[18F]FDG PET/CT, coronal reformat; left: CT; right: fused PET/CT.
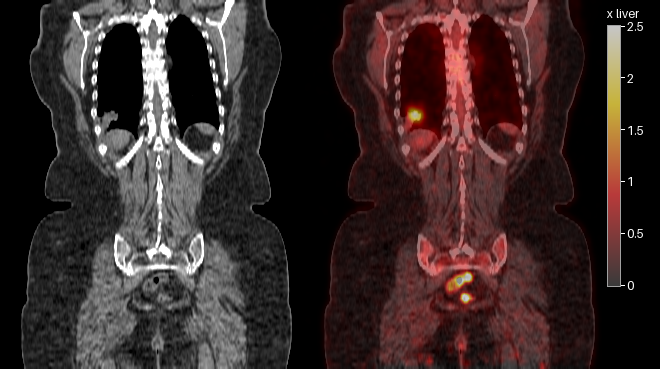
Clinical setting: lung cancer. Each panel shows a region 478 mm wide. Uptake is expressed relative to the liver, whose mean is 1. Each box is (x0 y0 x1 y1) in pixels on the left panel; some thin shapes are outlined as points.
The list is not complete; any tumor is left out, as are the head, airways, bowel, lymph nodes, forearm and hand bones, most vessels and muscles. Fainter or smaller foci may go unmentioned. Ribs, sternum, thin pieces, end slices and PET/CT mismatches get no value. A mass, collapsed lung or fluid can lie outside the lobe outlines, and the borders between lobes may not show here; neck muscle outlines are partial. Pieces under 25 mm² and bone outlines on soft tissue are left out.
The plane lies in the back part of the trunk.
Liver: (107 128 129 149). The left lower lobe is at (166 38 218 133), mean uptake 0.3 times the liver's. The right lower lobe is at (97 50 141 133) and (110 125 113 127), mean uptake 0.3 times the liver's. Left upper lobe (169 16 202 40): mean uptake 0.3 times the liver's. Right upper lobe, (100 25 140 58), mean uptake 0.4 times the liver's. Spleen at (196 122 213 133). Aorta: (169 56 173 68). Left deep back muscles, (162 147 198 246) and (156 0 170 12), mean uptake 0.3 times the liver's. The right deep back muscles are at (120 153 155 249) and (131 0 148 15), mean uptake 0.3 times the liver's. The left gluteus maximus is at (190 241 245 368), mean uptake 0.3 times the liver's. Right gluteus maximus, (77 241 132 368), mean uptake 0.3 times the liver's. The left ilium is at (188 235 203 274), mean uptake 0.7 times the liver's. Right ilium (114 235 129 274): mean uptake 0.8 times the liver's. Sacrum, (128 244 189 274), mean uptake 0.7 times the liver's. Left scapula: outline 226,0 233,0 233,2 232,3 231,8 229,9 229,12 228,13 227,18 225,19 224,24 222,25 222,27 221,28 221,33 222,34 222,37 223,38 223,40 224,41 224,46 225,47 225,62 226,63 226,71 227,72 227,80 226,81 226,83 224,83 224,78 226,77 226,72 225,71 225,56 224,55 224,44 223,43 222,38 221,37 221,34 219,33 218,28 217,27 213,27 213,25 212,24 207,24 207,22 220,22 221,21 222,16 224,15 224,9 225,8 225,3 226,2. The right scapula is at outline 73,13 77,13 79,24 83,31 94,31 97,25 100,25 94,33 89,33 86,38 82,63 83,90 81,87 81,56 85,41 84,34 76,24. Vertebrae (parts of 17 levels) at (151 0 154 8) and (148 9 157 15) and (135 13 151 24) and (153 16 167 24) and (144 25 147 33) and (158 25 161 33) and (144 41 149 52) and (155 41 160 52) and (144 53 161 62) and (145 63 162 77) and (147 75 164 90) and (159 88 166 99) and (149 91 153 99) and (149 103 151 108) and (163 103 165 108) and (147 113 154 133) and (161 113 168 133) and (145 134 151 143) and (164 134 171 143) and (153 138 163 149) and (147 150 148 155) and (156 156 160 168) and (157 175 162 190) and (158 191 160 202) and (158 225 159 230) and (157 235 159 243). Right ribs: (108 16 135 24) and (138 28 142 30) and (98 34 104 40) and (141 34 143 43) and (95 47 99 55) and (92 63 96 68) and (92 75 95 83) and (144 84 146 96) and (92 91 96 99) and (144 100 147 108) and (92 109 95 118) and (141 119 146 124) and (95 125 99 137) and outline 139,138 143,138 143,140 136,152 132,153 126,165 121,165 120,168 118,168 116,163 119,162 119,159 121,159 122,156 128,155 and (99 144 105 155). The left ribs are at (169 13 175 18) and (193 16 200 24) and (163 28 167 30) and (202 31 207 40) and (162 38 163 43) and (207 44 211 52) and (210 59 214 68) and (213 75 217 83) and (166 84 168 93) and (216 88 220 99) and (167 100 170 105) and (219 106 223 115) and (171 116 175 124) and (219 125 223 133) and outline 176,141 180,141 181,144 184,144 184,146 187,147 191,153 194,153 195,156 199,156 199,158 202,159 202,165 197,165 196,162 192,162 192,159 188,158 188,156 179,149 and (213 144 219 152).
There is a focus of increased uptake in the lower chest or upper abdomen, right of the midline (peak uptake 2.4 times the liver's mean), at (108 109 116 118).
There is also increased uptake at (152 272 168 284) and (159 294 165 299) (highest among them: peak over 2.5 x liver, where the scale ends), outside the named organs.